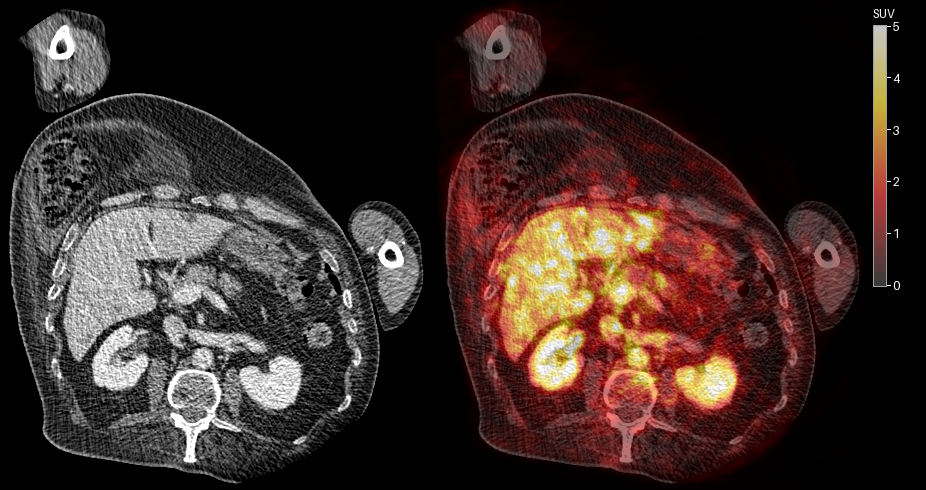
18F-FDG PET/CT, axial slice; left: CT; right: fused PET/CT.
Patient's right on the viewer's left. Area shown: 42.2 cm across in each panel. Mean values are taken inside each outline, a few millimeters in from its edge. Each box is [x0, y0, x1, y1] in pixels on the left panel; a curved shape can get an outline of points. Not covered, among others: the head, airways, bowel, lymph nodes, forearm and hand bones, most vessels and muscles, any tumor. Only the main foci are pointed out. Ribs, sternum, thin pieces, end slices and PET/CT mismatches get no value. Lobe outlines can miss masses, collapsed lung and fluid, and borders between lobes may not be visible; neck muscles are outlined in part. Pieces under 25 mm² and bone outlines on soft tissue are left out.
Abdominal level.
[{"structure": "left kidney", "location": "[239, 356, 301, 409]", "uptake": "SUVmean 3.8"}, {"structure": "right kidney", "location": "[91, 326, 147, 389]", "uptake": "SUVmean 4.4"}, {"structure": "liver", "location": "[64, 207, 232, 360]", "uptake": "SUVmean 3.4 outside the focus"}, {"structure": "left upper lobe", "location": "[330, 275, 337, 283]"}, {"structure": "pancreas", "location": "[170, 264, 241, 297]", "uptake": "SUVmean 2.3"}, {"structure": "stomach", "location": "[219, 229, 284, 274]", "uptake": "SUVmean 1.7"}, {"structure": "aorta", "location": "[191, 347, 212, 368]", "uptake": "SUVmean 3.8"}, {"structure": "inferior vena cava", "location": "[164, 315, 186, 338]", "uptake": "SUVmean 3.5"}, {"structure": "portal and splenic vein", "location": "[171, 284, 227, 312]", "uptake": "SUVmean 4.0"}, {"structure": "left deep back muscles", "location": "[199, 432, 263, 466]", "uptake": "SUVmean 0.5"}, {"structure": "right deep back muscles", "location": "[121, 427, 183, 460]", "uptake": "SUVmean 0.8"}, {"structure": "left psoas", "location": "[225, 370, 240, 412]", "uptake": "SUVmean 1.5"}, {"structure": "right psoas", "location": "[147, 359, 164, 408]", "uptake": "SUVmean 1.0"}, {"structure": "left humerus", "location": "[378, 242, 403, 267]", "uptake": "SUVmean 0.5"}, {"structure": "right humerus", "location": "[49, 25, 74, 58]", "uptake": "SUVmean 0.2"}, {"structure": "vertebra", "location": "outline 184,370 200,370 214,375 220,398 214,415 238,429 233,431 208,423 195,436 194,462 185,460 187,435 176,426 171,415 180,415 192,424 210,413 198,406 179,408 171,405 168,400 170,381 176,373", "uptake": "SUVmean 1.9"}, {"structure": "right ribs", "location": "[64, 226, 77, 249] and [53, 259, 64, 274] and [48, 286, 61, 298] and [45, 316, 53, 329] and [51, 359, 60, 377]"}, {"structure": "left ribs", "location": "[321, 250, 337, 269] and [342, 290, 351, 305] and [348, 319, 357, 331] and [355, 349, 360, 365] and [339, 395, 351, 409] and [295, 436, 304, 443]"}]
On PET there is increased uptake at [271, 382, 288, 395], in or next to the left kidney (peak above SUV 5, the top of the scale). On PET there is increased uptake at [103, 365, 117, 374], [104, 340, 127, 357] and [126, 360, 138, 375], in or next to the right kidney (highest among them: peak above SUV 5, the top of the scale).
There is a focus of increased uptake in the liver (peak above SUV 5, the top of the scale), at [160, 230, 171, 244].